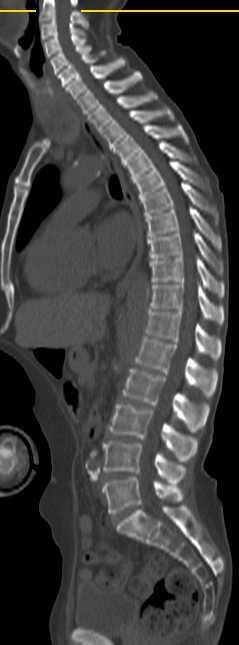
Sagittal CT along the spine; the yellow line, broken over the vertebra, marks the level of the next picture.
The line crosses the C2 vertebral body.
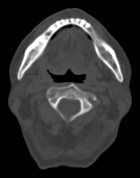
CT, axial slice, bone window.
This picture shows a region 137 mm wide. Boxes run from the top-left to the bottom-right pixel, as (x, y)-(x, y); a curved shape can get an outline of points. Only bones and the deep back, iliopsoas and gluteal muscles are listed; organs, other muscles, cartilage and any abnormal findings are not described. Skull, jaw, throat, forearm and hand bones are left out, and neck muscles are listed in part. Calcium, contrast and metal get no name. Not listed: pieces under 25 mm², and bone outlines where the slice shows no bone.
Labeled structures:
C2 vertebra: (47, 84)-(95, 120)